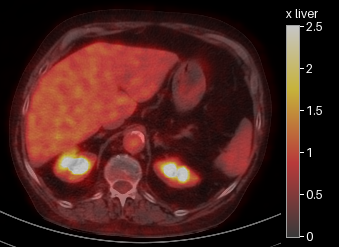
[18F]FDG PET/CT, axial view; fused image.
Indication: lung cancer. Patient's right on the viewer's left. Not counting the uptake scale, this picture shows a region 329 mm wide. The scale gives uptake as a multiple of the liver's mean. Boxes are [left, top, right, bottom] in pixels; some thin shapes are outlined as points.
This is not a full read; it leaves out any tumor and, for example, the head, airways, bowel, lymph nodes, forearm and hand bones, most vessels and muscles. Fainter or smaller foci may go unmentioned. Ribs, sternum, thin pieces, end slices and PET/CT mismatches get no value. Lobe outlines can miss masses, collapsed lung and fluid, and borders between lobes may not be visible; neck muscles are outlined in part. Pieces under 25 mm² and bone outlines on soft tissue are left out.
The slice passes through the abdomen.
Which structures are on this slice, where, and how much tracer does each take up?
Outlined structures:
Left adrenal gland: [153, 134, 166, 147]
Right adrenal gland: [94, 133, 105, 138]
Left kidney: [153, 157, 197, 187]; above 2.5 times the liver's mean, the top of the scale
Right kidney: [53, 148, 96, 182]; mean uptake 2.2 times the liver's
Liver: [25, 42, 178, 166]; mean uptake on this slice 1.0 times the whole liver's mean
Spleen: [215, 119, 251, 177]; mean uptake 0.7 times the liver's
Stomach: [172, 61, 205, 111]; mean uptake 0.5 times the liver's
Aorta: [122, 132, 143, 152]; mean uptake 0.9 times the liver's
Inferior vena cava: [102, 115, 123, 129]; mean uptake 0.8 times the liver's
Portal and splenic vein: [181, 129, 192, 137]
Left deep back muscles: [126, 202, 170, 223]; mean uptake 0.3 times the liver's
Right deep back muscles: [68, 201, 118, 220]; mean uptake 0.3 times the liver's
Vertebra: [105, 156, 140, 205]; mean uptake 0.5 times the liver's
Right ribs: [23, 97, 28, 113] and [25, 161, 37, 182] and [91, 193, 102, 198] and [59, 201, 71, 207]
Left ribs: [256, 114, 260, 128] and [219, 182, 236, 197] and [146, 194, 155, 202] and [174, 210, 187, 215]
Increased uptake in or close to the left kidney lies at [163, 163, 187, 181]; peak above 2.5 times the liver's mean, the top of the scale. Increased uptake in or close to the right kidney lies at [60, 156, 88, 173]; peak above 2.5 times the liver's mean, the top of the scale.